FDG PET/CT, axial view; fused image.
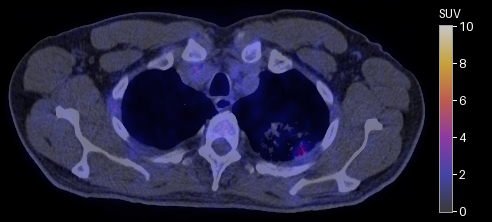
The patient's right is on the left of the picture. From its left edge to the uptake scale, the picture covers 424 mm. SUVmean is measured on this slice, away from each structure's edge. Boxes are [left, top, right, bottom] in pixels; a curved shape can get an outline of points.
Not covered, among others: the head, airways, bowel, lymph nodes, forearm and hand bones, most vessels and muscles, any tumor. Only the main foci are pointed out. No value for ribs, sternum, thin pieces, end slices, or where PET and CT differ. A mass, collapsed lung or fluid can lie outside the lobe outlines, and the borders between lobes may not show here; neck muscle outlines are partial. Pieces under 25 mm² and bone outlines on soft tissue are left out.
The slice passes through the chest.
| Structure | Location | Uptake |
|---|---|---|
| upper lobe of the left lung | [233, 70, 325, 146] | mean SUV 0.6 |
| upper lobe of the right lung | [123, 69, 215, 148] | mean SUV 0.6 |
| left paraspinal muscles | [224, 164, 255, 190] | mean SUV 0.7 |
| right paraspinal muscles | [179, 160, 210, 185] | mean SUV 0.7 |
| left clavicle | [242, 40, 262, 62] | mean SUV 1.7 |
| right clavicle | [180, 39, 206, 61] | mean SUV 1.4 |
| left scapula | outline 372,118 381,128 369,132 364,147 346,168 346,173 358,180 354,188 341,191 334,179 327,179 308,183 295,193 291,192 301,178 309,180 325,172 338,171 362,145 364,125 | mean SUV 0.8 |
| right scapula | outline 58,106 77,111 80,131 89,141 139,168 120,163 103,152 92,151 86,157 88,175 82,177 74,173 72,169 80,160 83,149 71,123 57,116 | mean SUV 1.0 |
| sternum | [238, 33, 244, 41] | - |
| vertebrae (parts of two levels) | [199, 115, 239, 190] and [184, 158, 190, 163] and [247, 166, 252, 171] | mean SUV 1.8 |
| right ribs | [148, 54, 172, 69] and [113, 78, 127, 99] and [113, 118, 127, 140] and [154, 150, 185, 162] | - |
| left ribs | [268, 50, 292, 73] and [317, 81, 332, 103] and [322, 120, 336, 149] and [256, 162, 309, 176] | - |
A focus of increased uptake lies in the chest, left of the midline, at [297, 145, 305, 156]; SUV up to 3.5 here.